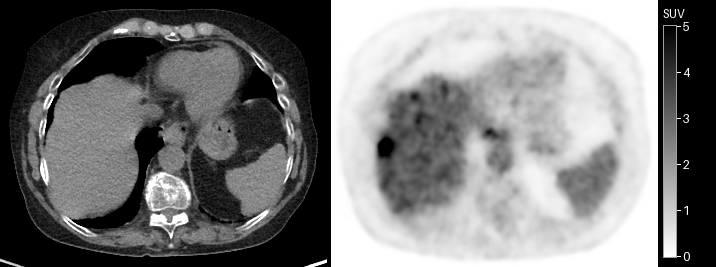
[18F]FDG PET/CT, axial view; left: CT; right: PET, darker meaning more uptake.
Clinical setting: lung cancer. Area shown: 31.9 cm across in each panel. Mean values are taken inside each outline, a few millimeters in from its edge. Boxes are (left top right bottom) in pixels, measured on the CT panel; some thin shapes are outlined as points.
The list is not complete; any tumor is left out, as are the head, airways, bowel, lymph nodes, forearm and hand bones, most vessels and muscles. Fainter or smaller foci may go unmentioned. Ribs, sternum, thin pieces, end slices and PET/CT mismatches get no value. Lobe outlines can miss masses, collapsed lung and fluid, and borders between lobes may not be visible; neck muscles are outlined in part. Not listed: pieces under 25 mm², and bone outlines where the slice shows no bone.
Level of the lung bases and upper abdomen.
| Structure | Location | Uptake |
|---|---|---|
| liver | (46 73 144 217) | SUVmean 3.1 |
| right lower lobe | outline 157,127 156,138 162,143 145,166 134,215 116,226 85,226 77,222 107,217 128,202 140,175 137,138 and (48 104 51 122) | SUVmean 1.0 |
| right middle lobe | (60 38 158 88) | SUVmean 0.3 |
| left upper lobe | (246 69 275 97) | - |
| spleen | (225 144 285 214) | SUVmean 2.6 |
| stomach | (199 116 238 159) | SUVmean 1.6 |
| myocardium | outline 218,48 232,50 237,55 242,76 226,107 210,119 199,120 188,114 182,96 198,67 | SUVmean 1.5 |
| left ventricle | (200 55 236 102) | SUVmean 1.6 |
| right ventricle | (152 50 211 95) | SUVmean 1.7 |
| aorta | (159 144 184 171) | SUVmean 2.6 |
| inferior vena cava | (139 104 161 120) | SUVmean 2.2 |
| left deep back muscles | (175 227 227 244) | SUVmean 0.8 |
| right deep back muscles | (117 230 164 246) | SUVmean 0.9 |
| sternum | (166 33 177 40) | - |
| vertebra | (147 174 188 211) and (149 217 187 236) | SUVmean 1.2 |
| right ribs | (74 48 88 64) and (50 76 60 89) and (43 94 52 109) and (39 120 45 136) and (40 160 47 184) and (64 218 96 236) | - |
| left ribs | (253 55 266 70) and (273 75 284 88) and (279 96 288 108) and (286 122 293 137) and (285 158 291 180) and (240 212 266 229) | - |
There is also increased uptake at (47 137 62 156) (peak above SUV 5, the top of the scale).